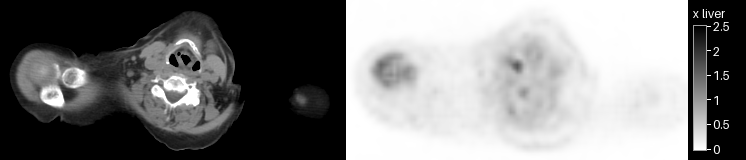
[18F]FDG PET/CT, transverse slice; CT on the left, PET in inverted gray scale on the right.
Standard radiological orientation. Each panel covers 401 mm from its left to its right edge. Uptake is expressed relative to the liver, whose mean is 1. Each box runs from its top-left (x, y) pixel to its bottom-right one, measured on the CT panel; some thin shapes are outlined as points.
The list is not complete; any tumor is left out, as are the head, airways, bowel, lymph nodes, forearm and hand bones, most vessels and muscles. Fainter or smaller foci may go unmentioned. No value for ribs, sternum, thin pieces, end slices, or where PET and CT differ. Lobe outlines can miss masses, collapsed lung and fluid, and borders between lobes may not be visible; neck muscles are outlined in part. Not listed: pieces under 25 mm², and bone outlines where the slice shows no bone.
The slice passes through the middle of the neck.
Anatomy and uptake:
- Left deep back muscles (part): (177, 109) to (194, 122)
- Right deep back muscles (part): (147, 103) to (159, 115)
- Right clavicle: (62, 69) to (84, 86)
- Right scapula: (40, 64) to (63, 105); mean uptake 0.6 times the liver's
- Cervical vertebrae (parts of two levels): (152, 76) to (197, 91) and outline (155, 85) (162, 90) (165, 98) (172, 104) (192, 92) (198, 93) (197, 103) (194, 105) (181, 102) (169, 107) (162, 97) (152, 93) (151, 89)
There is a focus of increased uptake in the middle of the neck, near the midline, in front of the spine (peak uptake 1.6 times the liver's mean), at (167, 63) to (173, 69).